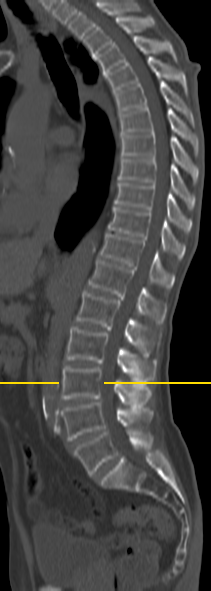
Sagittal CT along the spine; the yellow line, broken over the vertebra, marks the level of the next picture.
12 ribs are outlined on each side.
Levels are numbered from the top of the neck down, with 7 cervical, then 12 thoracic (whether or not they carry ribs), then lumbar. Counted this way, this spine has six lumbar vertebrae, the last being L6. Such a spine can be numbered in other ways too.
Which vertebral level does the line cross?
The slice is at L4.
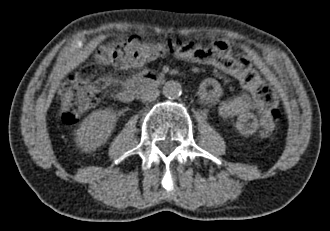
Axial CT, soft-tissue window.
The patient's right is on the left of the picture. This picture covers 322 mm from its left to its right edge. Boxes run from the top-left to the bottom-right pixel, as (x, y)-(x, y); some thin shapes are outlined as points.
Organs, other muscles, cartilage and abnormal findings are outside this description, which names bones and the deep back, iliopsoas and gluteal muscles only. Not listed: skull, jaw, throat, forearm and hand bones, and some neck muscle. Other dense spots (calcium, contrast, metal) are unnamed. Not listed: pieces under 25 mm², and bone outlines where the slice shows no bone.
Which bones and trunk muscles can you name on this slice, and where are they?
Part of L3: (163, 178)-(171, 188) and (152, 155)-(157, 162). The L4 vertebra is at outline (168, 101) (184, 107) (191, 121) (194, 143) (219, 163) (199, 154) (195, 154) (193, 159) (188, 156) (183, 159) (178, 153) (168, 161) (168, 177) (163, 180) (166, 164) (157, 153) (153, 154) (147, 168) (143, 168) (143, 158) (137, 153) (115, 162) (140, 143) (143, 123) (152, 107). Left paraspinal muscles at (175, 163)-(237, 207). Right paraspinal muscles at (92, 164)-(161, 207). Left psoas muscle at (195, 112)-(224, 154). Right psoas muscle at (109, 117)-(136, 156).